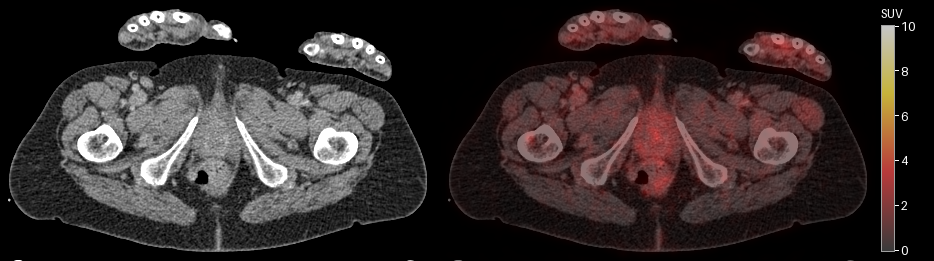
[18F]FDG PET/CT, axial slice; CT on the left, PET fused with CT on the right.
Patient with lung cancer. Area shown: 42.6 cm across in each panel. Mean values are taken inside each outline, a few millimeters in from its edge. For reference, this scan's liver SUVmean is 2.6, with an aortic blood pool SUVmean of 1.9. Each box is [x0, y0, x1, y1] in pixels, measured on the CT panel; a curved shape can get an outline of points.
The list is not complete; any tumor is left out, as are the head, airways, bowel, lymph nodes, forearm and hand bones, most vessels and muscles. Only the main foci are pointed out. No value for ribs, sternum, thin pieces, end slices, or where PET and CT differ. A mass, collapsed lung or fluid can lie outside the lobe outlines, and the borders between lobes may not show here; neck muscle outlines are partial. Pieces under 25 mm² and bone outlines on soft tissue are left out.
Pelvic level.
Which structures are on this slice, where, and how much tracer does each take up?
| Structure | Location | Uptake |
|---|---|---|
| left gluteus maximus | [244, 170, 360, 223] | SUVmean 0.5 |
| right gluteus maximus | [72, 167, 192, 223] | SUVmean 0.5 |
| left iliopsoas | [310, 112, 329, 131] | SUVmean 1.5 |
| right iliopsoas | [108, 115, 120, 128] | - |
| left inferior pubic (ischiopubic) ramus and ischium | outline 236,116 258,149 270,161 286,169 286,178 277,186 267,185 259,178 236,125 | SUVmean 1.0 |
| right inferior pubic (ischiopubic) ramus and ischium | outline 195,116 197,123 169,166 164,182 161,185 147,182 141,175 142,163 171,149 | SUVmean 0.8 |
| left femur | [314, 128, 357, 164] | SUVmean 0.9 |
| right femur | [77, 125, 122, 162] | SUVmean 1.0 |